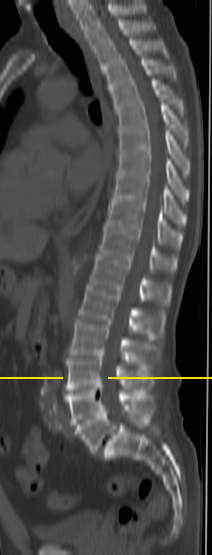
Sagittal CT along the spine; the yellow line, broken over the vertebra, marks the level of the next picture.
Level: L3.
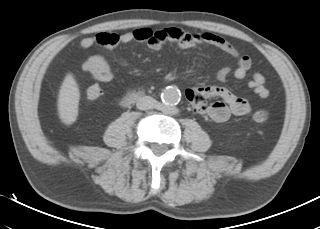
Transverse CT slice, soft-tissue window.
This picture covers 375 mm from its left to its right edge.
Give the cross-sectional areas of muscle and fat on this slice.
Subcutaneous fat: 132 cm², mean density -94 HU
Skeletal muscle: 196 cm², mean density 20 HU
Visceral fat: 228 cm²